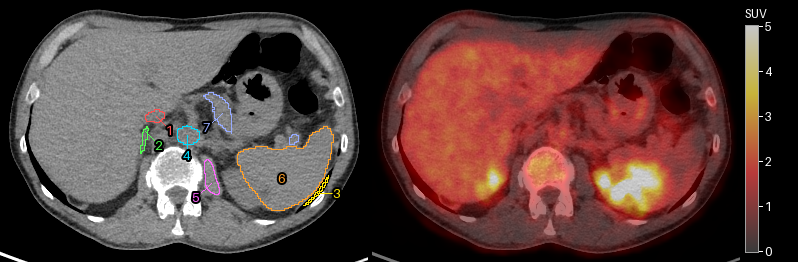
PET/CT with FDG, axial slice; left: CT; right: fused PET/CT.
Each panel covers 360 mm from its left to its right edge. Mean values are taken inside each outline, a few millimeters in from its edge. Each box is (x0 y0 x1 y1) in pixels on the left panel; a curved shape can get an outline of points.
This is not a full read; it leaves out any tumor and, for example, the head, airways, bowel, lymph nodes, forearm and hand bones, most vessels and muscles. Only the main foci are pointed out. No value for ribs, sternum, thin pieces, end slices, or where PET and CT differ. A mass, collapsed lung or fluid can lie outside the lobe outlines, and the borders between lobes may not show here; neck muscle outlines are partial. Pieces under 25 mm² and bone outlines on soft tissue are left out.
Level of the lung bases and upper abdomen.
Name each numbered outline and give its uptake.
1: IVC
2: right adrenal
3: lower lobe of the left lung
4: aorta, mean SUV 1.8
5: left psoas muscle, mean SUV 0.6
6: spleen, mean SUV 1.4 outside the focus
7: pancreas, mean SUV 1.2
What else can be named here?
Left adrenal: (211 135 228 153)
Left kidney: (231 175 254 204)
Liver: (29 29 245 202); mean SUV 1.8 outside the focus
Lower lobe of the right lung: outline 31,154 40,170 44,172 51,184 62,192 67,202 57,198 41,182 32,162
Stomach with its contents: (232 71 282 136); mean SUV 1.3
Left paraspinal muscles: (187 206 255 242); mean SUV 0.5
Right paraspinal muscles: (105 210 171 241); mean SUV 0.5
Right psoas muscle: (138 175 148 196)
Vertebrae (parts of two levels): (148 147 200 217) and (164 203 173 214) and (184 203 192 214) and (173 222 182 234); mean SUV 2.3
Right ribs: (26 88 37 102) and (20 137 25 152) and (42 186 51 198) and (88 217 102 221)
Left ribs: (334 88 343 106) and (341 135 347 151) and (311 193 323 206) and (256 220 273 224)
Increased uptake over the spleen covers (226 166 286 202) (peak above the display maximum of SUV 5). A focus of increased uptake lies over the liver, at (117 172 126 185); peak above the display maximum of SUV 5.